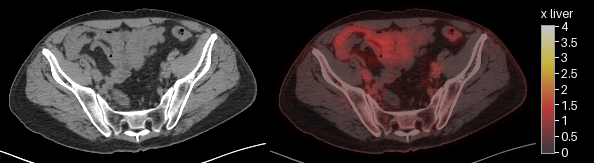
PET/CT with FDG, transverse slice; left: CT; right: fused PET/CT.
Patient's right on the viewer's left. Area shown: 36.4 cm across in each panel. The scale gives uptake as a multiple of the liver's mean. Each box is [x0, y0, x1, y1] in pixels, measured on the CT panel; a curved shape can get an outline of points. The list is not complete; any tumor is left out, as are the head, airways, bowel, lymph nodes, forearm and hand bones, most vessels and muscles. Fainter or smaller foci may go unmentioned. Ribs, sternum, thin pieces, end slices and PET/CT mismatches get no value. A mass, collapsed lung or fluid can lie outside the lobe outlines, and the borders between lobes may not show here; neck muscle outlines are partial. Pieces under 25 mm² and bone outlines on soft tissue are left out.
Pelvic level.
Left iliac artery at [161, 61, 167, 67]. The right iliac artery is at [91, 69, 95, 73]. The left iliac vein is at [161, 66, 170, 77]. Right iliac vein: [92, 70, 101, 81]. Left deep back muscles: [148, 134, 153, 136]. Right deep back muscles: [116, 133, 133, 139]. Left gluteus maximus, outline 218,98 223,98 223,101 214,109 186,130 177,130 185,117, mean uptake 0.2 times the liver's. The right gluteus maximus is at outline 47,110 64,113 92,126 98,132 98,136 90,138 80,134 54,118, mean uptake 0.2 times the liver's. Left gluteus medius outline 226,48 234,58 235,81 191,110 185,110 192,95 221,66 222,55: mean uptake 0.2 times the liver's. Right gluteus medius outline 32,64 37,66 42,78 49,86 78,104 84,111 84,116 78,118 54,105 33,101 26,91 28,69: mean uptake 0.2 times the liver's. Left gluteus minimus, outline 216,41 221,42 224,46 221,57 213,73 201,84 196,85 196,81 210,67 212,47, mean uptake 0.2 times the liver's. Right gluteus minimus outline 41,56 45,59 53,77 69,93 53,86 46,79 38,63 38,59: mean uptake 0.2 times the liver's. Left iliopsoas, [167, 33, 209, 76], mean uptake 0.2 times the liver's. Right iliopsoas, [54, 51, 90, 85], mean uptake 0.2 times the liver's. Left ilium outline 213,33 216,39 211,47 209,67 193,83 176,124 167,128 171,89 174,83 187,76 198,65 208,38: mean uptake 0.4 times the liver's. Right ilium, outline 43,48 54,56 59,68 68,77 96,94 103,122 108,128 108,136 100,132 92,123 76,95 54,77 51,65 42,52, mean uptake 0.4 times the liver's. Sacrum, outline 168,90 171,96 165,122 161,124 159,131 155,131 153,121 146,119 143,125 148,132 139,134 137,139 135,135 124,132 130,128 130,124 125,120 120,123 120,132 115,133 114,129 105,122 98,100 99,95 113,111 141,111 155,109, mean uptake 0.4 times the liver's.